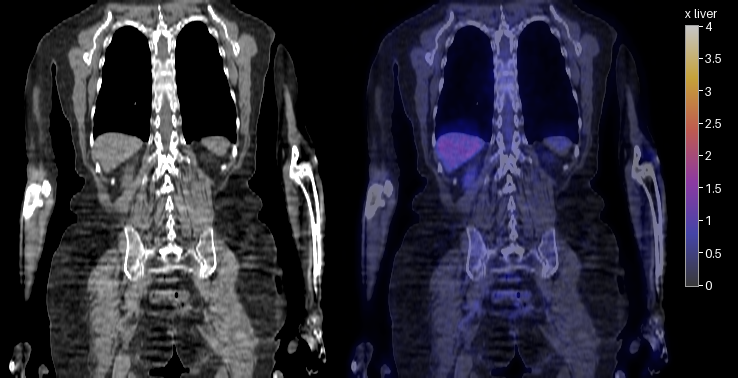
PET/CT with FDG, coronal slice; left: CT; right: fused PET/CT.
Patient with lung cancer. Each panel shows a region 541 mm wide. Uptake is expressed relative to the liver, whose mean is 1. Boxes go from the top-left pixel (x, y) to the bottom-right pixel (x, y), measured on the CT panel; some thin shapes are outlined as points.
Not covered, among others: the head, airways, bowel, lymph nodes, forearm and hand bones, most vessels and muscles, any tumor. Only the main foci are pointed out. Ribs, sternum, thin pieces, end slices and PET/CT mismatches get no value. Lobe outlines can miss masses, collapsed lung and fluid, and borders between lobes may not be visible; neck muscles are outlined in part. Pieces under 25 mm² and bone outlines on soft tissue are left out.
The plane lies in the back part of the trunk.
Right kidney at (122, 166) to (132, 186). Liver (95, 134) to (142, 171): mean uptake on this slice 1.1 times the whole liver's mean. Lower lobe of the left lung (175, 22) to (234, 143): about 0.2 x liver. Lower lobe of the right lung, (93, 44) to (150, 140), about 0.2 x liver. Upper lobe of the left lung: (193, 22) to (201, 24). Upper lobe of the right lung, (106, 25) to (146, 61), about 0.2 x liver. Spleen (202, 137) to (229, 155): about 0.5 x liver. Left paraspinal muscles, (174, 166) to (211, 240) and (164, 9) to (177, 27), about 0.3 x liver. Right paraspinal muscles (132, 184) to (165, 240) and (140, 9) to (157, 27): about 0.3 x liver. Left gluteus maximus, (201, 244) to (254, 377), about 0.2 x liver. The right gluteus maximus is at (88, 250) to (120, 374), about 0.3 x liver. Left gluteus medius: (217, 241) to (220, 243). Right gluteus medius at (117, 234) to (126, 255). Left iliac bone, (196, 228) to (215, 277), about 0.4 x liver. Right iliac bone (124, 228) to (144, 280): about 0.5 x liver. Sacrum, (141, 244) to (202, 277), about 0.4 x liver. Left humerus, (290, 147) to (303, 177), about 0.1 x liver. The right humerus is at (40, 181) to (49, 196). The left scapula is at outline (209, 6) (213, 15) (216, 16) (217, 19) (221, 19) (225, 25) (228, 40) (236, 41) (238, 47) (237, 55) (234, 55) (232, 44) (228, 43) (224, 28) (220, 22) (214, 21) (212, 18). The right scapula is at outline (109, 12) (109, 24) (104, 30) (101, 30) (100, 33) (97, 34) (95, 49) (91, 53) (91, 61) (89, 62) (89, 65) (87, 65) (84, 58) (85, 53) (90, 53) (93, 49) (95, 34) (97, 33) (98, 28) (101, 28) (107, 21). The vertebrae (parts of 15 levels) are at (159, 12) to (162, 21) and (157, 22) to (166, 30) and (145, 28) to (160, 40) and (163, 28) to (176, 40) and (154, 41) to (156, 55) and (168, 41) to (169, 52) and (153, 59) to (173, 74) and (154, 72) to (174, 86) and (154, 87) to (174, 99) and (170, 100) to (174, 111) and (155, 103) to (161, 111) and (156, 116) to (159, 127) and (172, 116) to (175, 127) and (154, 131) to (161, 146) and (170, 131) to (178, 152) and (148, 150) to (183, 174) and (152, 169) to (157, 180) and (175, 169) to (180, 177) and (143, 175) to (146, 180) and (161, 175) to (173, 193) and (156, 191) to (158, 196) and (165, 197) to (173, 211) and (166, 216) to (174, 227) and (168, 228) to (174, 240), about 0.5 x liver. Right ribs at outline (116, 22) (139, 22) (140, 25) (143, 25) (146, 33) (144, 33) (143, 30) (139, 30) (138, 27) (133, 27) (132, 24) (122, 24) (121, 27) (114, 27) and (104, 37) to (110, 46) and (149, 41) to (153, 49) and (99, 56) to (103, 68) and (151, 56) to (153, 61) and (97, 78) to (100, 93) and (152, 84) to (154, 90) and (151, 100) to (154, 108) and (91, 106) to (94, 118) and (151, 119) to (153, 124) and (90, 134) to (92, 146) and (149, 134) to (152, 143) and (96, 162) to (99, 171) and (111, 178) to (113, 183). Left ribs: outline (191, 16) (205, 16) (206, 21) (185, 21) (180, 30) (176, 30) (176, 25) (181, 21) (181, 19) (190, 19) and (209, 28) to (217, 36) and (170, 37) to (175, 49) and (219, 47) to (224, 55) and (172, 53) to (174, 61) and (224, 69) to (227, 77) and (231, 91) to (235, 102) and (175, 100) to (179, 108) and (237, 119) to (239, 127) and (180, 134) to (185, 143) and (233, 147) to (236, 155) and (222, 166) to (225, 171).